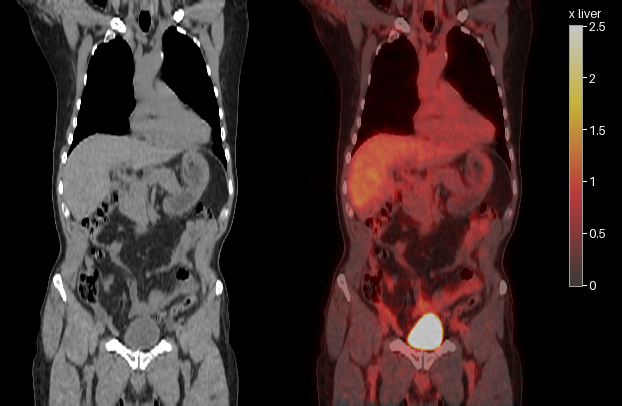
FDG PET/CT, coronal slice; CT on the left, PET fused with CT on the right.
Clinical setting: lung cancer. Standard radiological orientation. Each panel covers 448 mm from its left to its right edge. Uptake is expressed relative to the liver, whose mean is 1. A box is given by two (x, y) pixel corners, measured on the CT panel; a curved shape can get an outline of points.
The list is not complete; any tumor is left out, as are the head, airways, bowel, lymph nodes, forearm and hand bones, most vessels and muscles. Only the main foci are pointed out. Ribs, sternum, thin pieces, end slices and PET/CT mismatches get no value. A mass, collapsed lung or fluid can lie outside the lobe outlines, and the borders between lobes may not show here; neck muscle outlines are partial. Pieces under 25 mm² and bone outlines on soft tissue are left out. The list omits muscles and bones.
The plane lies in the front part of the trunk.
| Structure | Location | Uptake |
|---|---|---|
| urinary bladder | (122, 312)-(159, 349) | peak over 2.5 x liver, where the scale ends |
| liver | (63, 134)-(179, 221) | here 1.0 times the whole liver's mean |
| left lower lobe | (213, 141)-(226, 165) | - |
| right lower lobe | outline (78, 119) (83, 119) (84, 122) (96, 125) (97, 130) (93, 130) (92, 133) (86, 133) (70, 149) | - |
| right middle lobe | (78, 94)-(134, 133) | mean uptake 0.2 times the liver's |
| left upper lobe | (162, 28)-(220, 140) | mean uptake 0.1 times the liver's |
| right upper lobe | (84, 37)-(133, 99) | mean uptake 0.1 times the liver's |
| pancreas | (125, 169)-(178, 214) | mean uptake 0.6 times the liver's |
| stomach | (164, 150)-(208, 211) | mean uptake 0.5 times the liver's |
| left thyroid lobe | (150, 3)-(153, 15) | - |
| myocardium | (172, 109)-(211, 143) | - |
| right atrium | (128, 103)-(150, 136) | mean uptake 0.7 times the liver's |
| left ventricle | (183, 119)-(206, 140) | mean uptake 0.7 times the liver's |
| right ventricle | (146, 100)-(193, 146) | mean uptake 0.7 times the liver's |
| aorta | (133, 53)-(162, 115) | mean uptake 0.7 times the liver's |
| left external iliac or femoral artery | (174, 325)-(181, 330) | - |
| right external iliac or femoral artery | (96, 319)-(101, 327) | - |
| left external iliac or femoral vein | (175, 328)-(179, 339) | - |
| right external iliac or femoral vein | (97, 325)-(104, 333) | - |
| portal and splenic vein | (114, 166)-(136, 183) | - |
| pulmonary artery | (155, 81)-(176, 102) | mean uptake 0.7 times the liver's |